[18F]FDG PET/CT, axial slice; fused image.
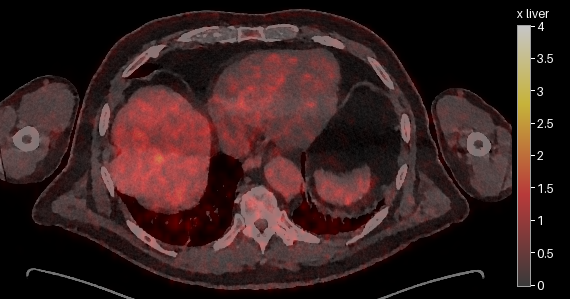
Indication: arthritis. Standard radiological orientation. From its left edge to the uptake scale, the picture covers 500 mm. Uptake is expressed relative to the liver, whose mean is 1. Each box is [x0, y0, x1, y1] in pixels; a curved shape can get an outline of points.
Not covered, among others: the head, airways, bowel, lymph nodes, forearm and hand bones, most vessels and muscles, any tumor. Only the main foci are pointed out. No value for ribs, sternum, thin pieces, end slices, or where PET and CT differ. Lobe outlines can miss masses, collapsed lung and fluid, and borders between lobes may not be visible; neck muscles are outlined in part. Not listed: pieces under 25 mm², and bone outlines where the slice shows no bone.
Lower chest and upper abdomen.
Structures:
- Liver: [109, 86, 211, 211]; mean uptake on this slice 1.0 times the whole liver's mean
- Left lower lobe: [293, 199, 381, 234]; mean uptake 0.5 times the liver's
- Right lower lobe: outline 216,156 231,156 241,167 234,185 231,220 220,237 200,246 176,246 153,237 133,220 120,195 128,196 144,212 153,215 182,215 197,210 209,194 210,169; mean uptake 0.4 times the liver's
- Right middle lobe: [132, 64, 152, 75]
- Spleen: [313, 167, 372, 206]; mean uptake 0.7 times the liver's
- Myocardium: [266, 51, 339, 146]; mean uptake 0.4 times the liver's
- Right atrium: [209, 94, 251, 138]; mean uptake 0.7 times the liver's
- Left ventricle: [283, 60, 331, 130]; mean uptake 0.6 times the liver's
- Right ventricle: [221, 50, 313, 122]; mean uptake 0.7 times the liver's
- Aorta: [264, 158, 301, 195]; mean uptake 0.8 times the liver's
- Inferior vena cava: [219, 136, 248, 155]
- Left deep back muscles: [268, 239, 325, 266]; mean uptake 0.3 times the liver's
- Right deep back muscles: [201, 240, 259, 269]; mean uptake 0.2 times the liver's
- Left humerus: [467, 132, 492, 155]; mean uptake 0.2 times the liver's
- Right humerus: [12, 126, 39, 151]; mean uptake 0.2 times the liver's
- Sternum: [237, 27, 266, 40]
- Vertebrae (parts of two levels): [241, 187, 294, 244] and [256, 233, 271, 252]; mean uptake 0.7 times the liver's
- Right ribs: [123, 48, 153, 75] and [100, 103, 108, 133] and [101, 167, 113, 195] and outline 237,215 243,220 243,225 231,242 220,249 210,249 230,230 and outline 126,219 133,222 144,233 153,237 154,243 159,245 160,248 173,251 174,255 161,252 156,247 146,243 127,226
- Left ribs: [318, 37, 340, 47] and [366, 56, 391, 87] and [401, 113, 410, 141] and [397, 163, 407, 187] and [349, 207, 388, 241] and outline 280,212 284,212 296,227 323,241 311,243 295,239 279,222